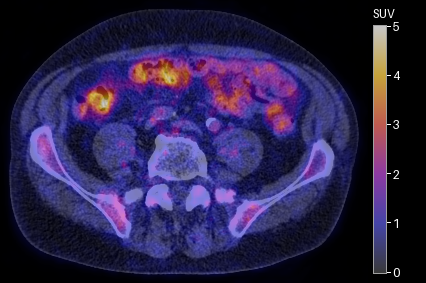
PET/CT with FDG, transverse slice; PET fused with CT.
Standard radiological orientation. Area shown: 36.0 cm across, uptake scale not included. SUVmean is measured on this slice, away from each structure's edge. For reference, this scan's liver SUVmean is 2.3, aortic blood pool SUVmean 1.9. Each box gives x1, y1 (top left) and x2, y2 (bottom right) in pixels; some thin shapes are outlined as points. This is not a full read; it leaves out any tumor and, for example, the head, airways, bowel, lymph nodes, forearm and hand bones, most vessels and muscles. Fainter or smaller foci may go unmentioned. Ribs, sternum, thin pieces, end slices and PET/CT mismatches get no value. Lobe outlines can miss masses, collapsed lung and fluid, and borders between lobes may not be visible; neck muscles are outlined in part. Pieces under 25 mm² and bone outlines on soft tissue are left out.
Pelvis.
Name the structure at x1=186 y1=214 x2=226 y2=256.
Left deep back muscles, SUVmean 0.8.
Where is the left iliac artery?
At x1=206 y1=118 x2=220 y2=130.
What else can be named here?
Right deep back muscles: x1=134 y1=209 x2=173 y2=254; SUVmean 0.6
Right ilium: outline 43,124 48,124 51,129 57,156 69,176 89,192 109,193 122,204 123,213 131,224 128,237 118,236 99,208 33,160 30,137 33,130; SUVmean 1.6
Left gluteus medius: x1=250 y1=180 x2=325 y2=231; SUVmean 0.5
Right iliac artery: x1=149 y1=107 x2=174 y2=119
Right common iliac vein: x1=144 y1=120 x2=154 y2=129
Right iliacus: outline 58,141 65,144 74,162 84,172 105,181 106,189 95,191 87,188 73,176 61,160; SUVmean 0.7
Left iliac vein: x1=174 y1=120 x2=199 y2=130
Left psoas: x1=215 y1=129 x2=260 y2=174; SUVmean 0.9
Vertebra: x1=147 y1=138 x2=206 y2=180 and x1=150 y1=190 x2=171 y2=208 and x1=186 y1=190 x2=205 y2=209; SUVmean 0.8
Left ilium: outline 318,138 323,138 333,152 330,172 267,206 246,227 242,236 232,236 229,223 243,201 273,197 293,183 306,168 312,146; SUVmean 1.4
Left iliacus: outline 306,146 310,146 308,160 294,179 260,196 255,194 290,169
Right gluteus medius: outline 29,166 36,166 94,207 105,218 108,228 100,229 73,219 49,205 30,182; SUVmean 0.6
Right psoas: x1=93 y1=124 x2=136 y2=172; SUVmean 0.8
Sacrum: x1=126 y1=187 x2=142 y2=203 and x1=215 y1=189 x2=231 y2=202 and x1=195 y1=186 x2=208 y2=205 and x1=146 y1=185 x2=166 y2=202
There is also increased uptake at x1=99 y1=97 x2=108 y2=108 and x1=163 y1=70 x2=173 y2=82 (brightest of these: peak above SUV 5, the top of the scale), outside the named organs.